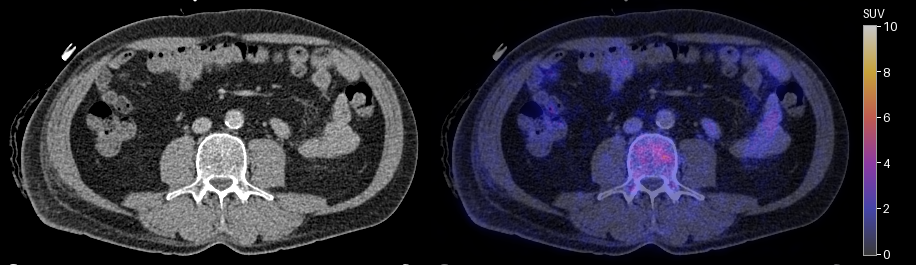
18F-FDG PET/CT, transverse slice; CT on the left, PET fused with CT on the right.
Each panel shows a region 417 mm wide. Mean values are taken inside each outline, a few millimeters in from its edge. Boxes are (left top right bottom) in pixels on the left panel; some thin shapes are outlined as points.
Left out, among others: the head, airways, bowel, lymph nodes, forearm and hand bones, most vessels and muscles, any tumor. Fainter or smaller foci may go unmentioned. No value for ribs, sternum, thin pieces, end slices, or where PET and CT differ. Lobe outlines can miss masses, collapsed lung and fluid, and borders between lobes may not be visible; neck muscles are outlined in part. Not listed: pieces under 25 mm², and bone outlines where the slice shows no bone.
The slice passes through the abdomen.
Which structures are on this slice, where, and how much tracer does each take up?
Outlined structures:
Aorta: (225 109 243 128); mean SUV 1.4
IVC: (193 118 212 132); mean SUV 1.8
Left paraspinal muscles: (228 199 296 240); mean SUV 0.9
Right paraspinal muscles: (144 198 218 240); mean SUV 0.8
Left psoas muscle: (250 139 283 186); mean SUV 0.9
Right psoas muscle: (162 138 193 183); mean SUV 1.1
Vertebra: outline 216,133 226,133 243,142 246,153 244,178 248,184 269,193 270,200 258,194 250,194 242,200 235,191 230,191 221,199 220,208 219,195 210,189 204,192 198,203 190,192 167,198 168,193 196,181 200,142; mean SUV 2.7